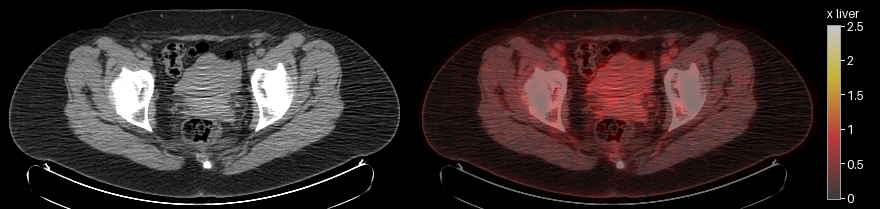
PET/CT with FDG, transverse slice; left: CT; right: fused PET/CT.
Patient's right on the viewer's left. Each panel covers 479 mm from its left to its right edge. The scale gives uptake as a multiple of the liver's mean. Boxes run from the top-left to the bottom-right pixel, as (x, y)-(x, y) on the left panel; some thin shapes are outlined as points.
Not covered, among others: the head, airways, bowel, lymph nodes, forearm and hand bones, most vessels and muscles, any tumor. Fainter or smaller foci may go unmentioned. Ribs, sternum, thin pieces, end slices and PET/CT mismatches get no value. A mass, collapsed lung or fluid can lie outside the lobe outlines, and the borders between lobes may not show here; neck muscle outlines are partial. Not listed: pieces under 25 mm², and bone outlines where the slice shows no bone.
Pelvis.
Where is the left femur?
At (269, 82)-(286, 100).
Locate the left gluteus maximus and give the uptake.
Outline (333, 96) (338, 99) (340, 109) (326, 132) (247, 170) (235, 173) (226, 171) (226, 163) (241, 157) (262, 140); mean uptake 0.3 times the liver's.
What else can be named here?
Right gluteus maximus: outline (73, 107) (105, 125) (145, 141) (175, 158) (178, 166) (173, 169) (154, 168) (88, 143) (71, 126) (70, 111); mean uptake 0.3 times the liver's
Left external iliac or femoral vein: (247, 55)-(257, 69)
Coccyx or lowest sacrum: (203, 161)-(210, 168)
Right iliopsoas: (106, 43)-(145, 69); mean uptake 0.4 times the liver's
Right gluteus medius: (66, 62)-(94, 115); mean uptake 0.4 times the liver's
Left gluteus medius: (306, 52)-(336, 107); mean uptake 0.3 times the liver's
Left ilium and acetabulum: (252, 64)-(291, 130); mean uptake 0.4 times the liver's
Left iliopsoas: (257, 38)-(298, 68); mean uptake 0.3 times the liver's
Left gluteus minimus: (295, 56)-(313, 106); mean uptake 0.3 times the liver's
Right external iliac or femoral artery: (137, 51)-(144, 57)
Right femur: (109, 79)-(135, 105)
Left external iliac or femoral artery: (256, 48)-(264, 56)
Right external iliac or femoral vein: (144, 56)-(152, 67)
Right gluteus minimus: (90, 74)-(114, 115)
Right ilium and acetabulum: (117, 68)-(152, 130); mean uptake 0.5 times the liver's